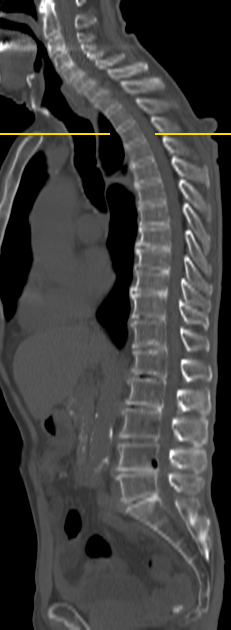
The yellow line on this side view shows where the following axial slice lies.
The line crosses the T3 vertebral body.
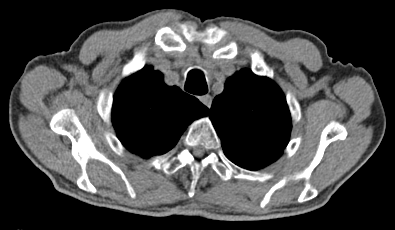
Axial CT, soft-tissue window.
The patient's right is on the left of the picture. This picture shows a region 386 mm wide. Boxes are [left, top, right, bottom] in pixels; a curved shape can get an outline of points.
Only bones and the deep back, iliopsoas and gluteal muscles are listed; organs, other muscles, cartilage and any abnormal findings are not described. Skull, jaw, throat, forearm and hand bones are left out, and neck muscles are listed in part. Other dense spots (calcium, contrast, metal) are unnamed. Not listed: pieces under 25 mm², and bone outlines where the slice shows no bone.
T3 vertebra at [185, 118, 218, 148] and [189, 161, 206, 196]. Part of T4: [164, 151, 192, 173] and [204, 154, 229, 179]. The left 1st rib is at [252, 54, 272, 77]. Left 2nd rib: [287, 95, 300, 120]. Left 3rd rib at [285, 138, 298, 156]. Left 4th rib: outline 218,151 237,169 240,167 245,171 271,176 259,180 231,174. Right 1st rib at [122, 55, 143, 76]. Right 2nd rib at [98, 94, 112, 120]. Right 3rd rib at [107, 135, 123, 154]. The right 4th rib is at [153, 158, 165, 166]. Sternum: [178, 25, 226, 45]. Left clavicle at [213, 41, 238, 58]. Right clavicle: [154, 26, 185, 51]. Left scapula at outline 332,120 344,126 346,136 326,147 321,161 311,173 309,182 316,194 300,201 305,181 289,179 262,205 268,191 288,171 291,170 290,174 294,169 299,172 308,165 322,130. Right scapula at outline 63,109 75,113 92,138 94,147 121,170 133,189 132,195 121,175 99,159 89,160 85,167 95,190 78,185 81,169 72,156 72,142 50,126 53,115. Left deep back muscles: [199, 169, 221, 190]. Right deep back muscles at [164, 167, 191, 190].